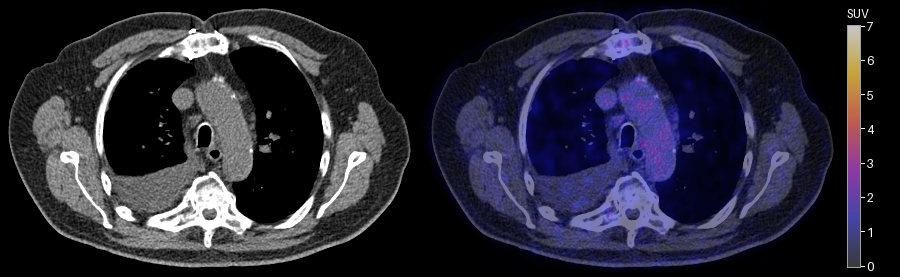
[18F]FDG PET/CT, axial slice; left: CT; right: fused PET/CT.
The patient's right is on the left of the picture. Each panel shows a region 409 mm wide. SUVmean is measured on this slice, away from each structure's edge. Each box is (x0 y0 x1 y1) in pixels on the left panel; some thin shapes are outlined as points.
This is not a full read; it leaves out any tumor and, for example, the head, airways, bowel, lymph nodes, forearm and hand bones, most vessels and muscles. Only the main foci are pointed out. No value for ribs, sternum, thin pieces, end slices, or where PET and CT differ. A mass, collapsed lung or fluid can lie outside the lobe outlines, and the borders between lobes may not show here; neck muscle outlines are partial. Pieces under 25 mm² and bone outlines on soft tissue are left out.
Chest.
[{"structure": "left lower lobe", "location": "(233 169 312 221)", "uptake": "SUVmean 0.4"}, {"structure": "left upper lobe", "location": "(230 48 321 182)", "uptake": "SUVmean 0.4"}, {"structure": "right upper lobe", "location": "(104 59 192 175)", "uptake": "SUVmean 0.6"}, {"structure": "aorta", "location": "(196 82 252 181)", "uptake": "SUVmean 1.6"}, {"structure": "left deep back muscles", "location": "(215 229 244 247)", "uptake": "SUVmean 0.6"}, {"structure": "right deep back muscles", "location": "(170 228 201 245)", "uptake": "SUVmean 0.6"}, {"structure": "left scapula", "location": "outline 355,151 364,153 365,158 349,171 339,193 318,216 321,206 341,186 348,158"}, {"structure": "right scapula", "location": "outline 67,151 77,153 78,178 87,193 104,212 110,227 104,225 102,214 78,184 75,167 70,162 61,160 61,154"}, {"structure": "sternum", "location": "(195 31 228 55)"}, {"structure": "vertebrae (parts of two levels)", "location": "(190 173 230 200) and outline 209,201 221,204 224,215 238,222 244,230 239,233 221,224 213,227 191,224 171,230 171,225 177,220 196,212 197,202 and (205 228 212 246)", "uptake": "SUVmean 1.0"}, {"structure": "right ribs", "location": "outline 125,65 114,84 110,86 104,103 101,153 99,153 98,139 96,138 99,109 111,80 and (102 174 109 195) and (116 206 134 219) and (147 208 187 231)"}, {"structure": "left ribs", "location": "(250 37 298 67) and (322 112 329 136) and (321 152 328 176) and outline 312,197 308,212 297,222 289,227 275,227 286,222 and (227 203 251 227)"}]